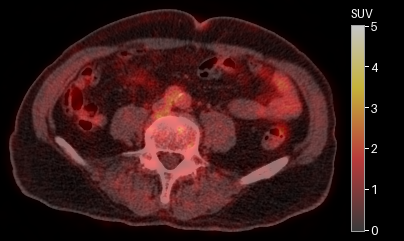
PET/CT with FDG, transverse slice; fused image.
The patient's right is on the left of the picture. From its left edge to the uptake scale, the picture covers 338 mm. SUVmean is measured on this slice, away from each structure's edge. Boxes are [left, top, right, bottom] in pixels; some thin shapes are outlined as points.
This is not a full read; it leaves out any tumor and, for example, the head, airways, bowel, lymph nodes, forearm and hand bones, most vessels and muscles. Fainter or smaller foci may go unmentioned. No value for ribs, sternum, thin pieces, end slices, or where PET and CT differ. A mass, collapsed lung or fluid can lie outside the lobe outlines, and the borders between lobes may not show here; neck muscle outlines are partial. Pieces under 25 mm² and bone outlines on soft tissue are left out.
Level of the iliac crests.
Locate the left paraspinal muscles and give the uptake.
At [174, 176, 232, 216]; mean SUV 0.8.
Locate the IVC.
At [154, 99, 170, 109].
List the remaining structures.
Left iliac bone: outline 284,156 287,156 287,163 273,175 244,186 237,183 240,177; mean SUV 0.7
Right iliac bone: outline 56,136 67,142 89,164 89,169 71,160 70,156 63,152 62,148 56,143 54,139
Left common iliac artery: [177, 93, 190, 109]
Right psoas muscle: [113, 107, 146, 141]; mean SUV 0.8
Vertebra: outline 165,116 186,117 196,125 196,150 207,162 206,166 191,167 189,173 177,176 166,203 160,201 164,188 156,168 145,166 138,156 124,155 128,151 143,150 147,144 145,134 148,128; mean SUV 1.5
Right common iliac artery: [165, 87, 178, 99]
Left psoas muscle: [202, 113, 233, 150]; mean SUV 0.9
Right paraspinal muscles: [100, 167, 159, 212]; mean SUV 0.8